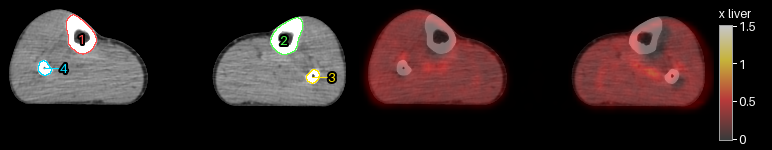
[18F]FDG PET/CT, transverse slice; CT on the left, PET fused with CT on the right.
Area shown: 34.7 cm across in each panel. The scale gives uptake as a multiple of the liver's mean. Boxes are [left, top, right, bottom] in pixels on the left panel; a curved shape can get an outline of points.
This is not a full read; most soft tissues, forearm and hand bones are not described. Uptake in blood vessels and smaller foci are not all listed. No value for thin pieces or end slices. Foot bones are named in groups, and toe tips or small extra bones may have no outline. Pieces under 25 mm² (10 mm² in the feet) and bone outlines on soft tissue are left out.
Lower legs.
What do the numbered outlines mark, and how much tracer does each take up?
1: right tibia, mean uptake 0.1 times the liver's
2: left tibia, mean uptake 0.2 times the liver's
3: left fibula
4: right fibula